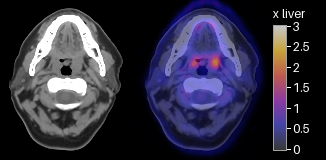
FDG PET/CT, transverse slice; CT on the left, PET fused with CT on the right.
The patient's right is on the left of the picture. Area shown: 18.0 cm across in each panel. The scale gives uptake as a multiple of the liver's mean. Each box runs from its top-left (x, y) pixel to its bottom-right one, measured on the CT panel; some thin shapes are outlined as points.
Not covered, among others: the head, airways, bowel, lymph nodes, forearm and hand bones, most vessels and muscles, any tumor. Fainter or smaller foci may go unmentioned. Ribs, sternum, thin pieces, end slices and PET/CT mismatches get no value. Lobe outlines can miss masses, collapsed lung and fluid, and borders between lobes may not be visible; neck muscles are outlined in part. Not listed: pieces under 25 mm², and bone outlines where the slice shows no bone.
Level of the upper cervical spine.
| Structure | Location | Uptake |
|---|---|---|
| cervical vertebrae (parts of two levels) | (48, 78) to (85, 91) and (79, 86) to (85, 93) and (56, 104) to (77, 109) | mean uptake 0.6 times the liver's |
There is a focus of increased uptake at the level of the upper neck, left of the midline, in front of the spine (peak uptake 2.1 times the liver's mean), at (75, 56) to (83, 66). Focal uptake at the level of the upper neck, right of the midline, in front of the spine, at (55, 59) to (61, 65): peak uptake 1.7 times the liver's mean.